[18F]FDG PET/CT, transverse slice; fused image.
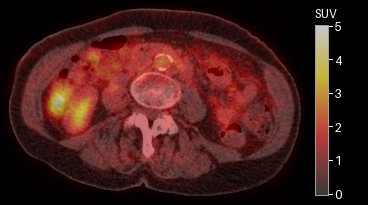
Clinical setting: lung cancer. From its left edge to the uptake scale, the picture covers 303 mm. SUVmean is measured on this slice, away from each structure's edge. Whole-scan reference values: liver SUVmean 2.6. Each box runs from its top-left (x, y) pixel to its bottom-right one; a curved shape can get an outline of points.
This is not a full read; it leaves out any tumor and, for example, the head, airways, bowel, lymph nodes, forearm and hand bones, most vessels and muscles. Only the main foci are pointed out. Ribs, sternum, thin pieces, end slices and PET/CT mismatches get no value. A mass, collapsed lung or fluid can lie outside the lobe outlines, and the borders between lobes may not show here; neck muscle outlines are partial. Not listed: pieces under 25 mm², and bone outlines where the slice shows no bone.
Abdominal level.
On this slice:
- Right kidney: (63, 86) to (97, 131); SUVmean 2.7, similar to the liver
- Aorta: (154, 54) to (173, 68); SUVmean 2.4, similar to the liver
- Inferior vena cava: (130, 57) to (149, 70)
- Left deep back muscles: (157, 134) to (208, 178); SUVmean 0.8
- Right deep back muscles: (83, 126) to (139, 171); SUVmean 0.8
- Left psoas: (184, 86) to (205, 121); SUVmean 0.8
- Right psoas: (103, 75) to (126, 110); SUVmean 1.5
- Vertebrae (parts of two levels): (130, 72) to (180, 108) and (124, 112) to (136, 127) and (163, 114) to (177, 133) and (135, 115) to (166, 154); SUVmean 1.3
On PET there is increased uptake at (53, 97) to (62, 107), in or next to the right kidney (peak SUV 4.8 in this picture).